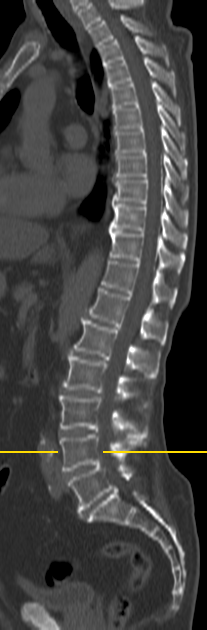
Sagittal CT along the spine; the yellow line, broken over the vertebra, marks the level of the next picture.
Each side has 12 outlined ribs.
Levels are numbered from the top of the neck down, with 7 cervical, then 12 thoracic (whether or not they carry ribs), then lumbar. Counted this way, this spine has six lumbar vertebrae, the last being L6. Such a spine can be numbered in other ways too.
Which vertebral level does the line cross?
The slice is at L5.
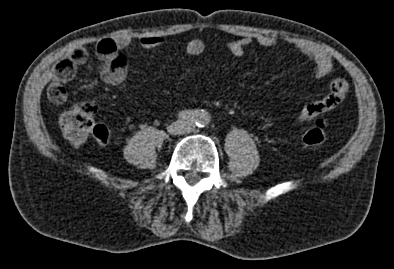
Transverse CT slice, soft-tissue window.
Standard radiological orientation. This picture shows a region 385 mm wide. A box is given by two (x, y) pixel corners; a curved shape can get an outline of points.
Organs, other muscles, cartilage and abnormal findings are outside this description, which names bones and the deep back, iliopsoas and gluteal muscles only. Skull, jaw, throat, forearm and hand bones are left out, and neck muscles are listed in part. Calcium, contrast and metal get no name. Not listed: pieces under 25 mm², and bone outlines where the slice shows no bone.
L5: (159, 136)-(224, 219). The left iliac bone is at (261, 180)-(295, 199). Left paraspinal muscles: (196, 194)-(247, 238). Right paraspinal muscles at (130, 186)-(181, 233). The left psoas muscle is at (225, 130)-(257, 176). Right psoas muscle: (127, 126)-(163, 167).